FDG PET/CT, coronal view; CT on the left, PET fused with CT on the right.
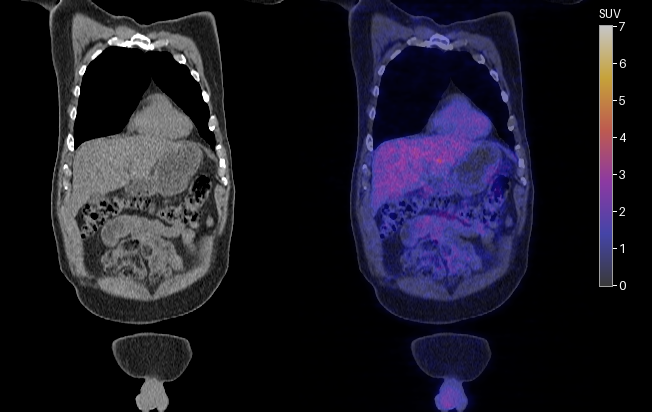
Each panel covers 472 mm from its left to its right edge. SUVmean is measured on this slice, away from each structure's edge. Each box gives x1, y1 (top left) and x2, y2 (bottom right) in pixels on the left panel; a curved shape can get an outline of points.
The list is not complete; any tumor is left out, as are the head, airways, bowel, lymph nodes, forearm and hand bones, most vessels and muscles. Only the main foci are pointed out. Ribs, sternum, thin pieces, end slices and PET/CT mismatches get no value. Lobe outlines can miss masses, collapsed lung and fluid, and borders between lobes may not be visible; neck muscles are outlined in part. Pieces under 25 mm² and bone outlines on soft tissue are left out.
The plane lies in the front part of the trunk.
The gallbladder is at x1=87 y1=193 x2=104 y2=203. Liver, x1=69 y1=135 x2=182 y2=216, SUVmean 2.2. The right middle lobe is at x1=74 y1=94 x2=139 y2=145, SUVmean 0.3. Left upper lobe outline 147,52 166,52 176,64 187,67 189,76 199,86 201,100 208,110 206,126 213,135 213,147 197,130 192,118 157,85 147,63: SUVmean 0.3. Right upper lobe, x1=80 y1=47 x2=148 y2=96, SUVmean 0.3. The stomach is at x1=126 y1=142 x2=201 y2=196, SUVmean 1.1. Myocardium at x1=172 y1=112 x2=193 y2=136. The left ventricle is at x1=183 y1=122 x2=187 y2=128. Right ventricle, x1=135 y1=94 x2=182 y2=138, SUVmean 1.6. The sternum is at x1=129 y1=34 x2=152 y2=48. Right ribs: x1=108 y1=39 x2=112 y2=44 and x1=92 y1=51 x2=100 y2=59 and x1=80 y1=66 x2=85 y2=74 and x1=74 y1=86 x2=79 y2=96 and x1=70 y1=109 x2=75 y2=119 and x1=68 y1=135 x2=73 y2=147. Left ribs: x1=181 y1=56 x2=184 y2=63 and x1=191 y1=71 x2=198 y2=81 and x1=202 y1=92 x2=208 y2=102.